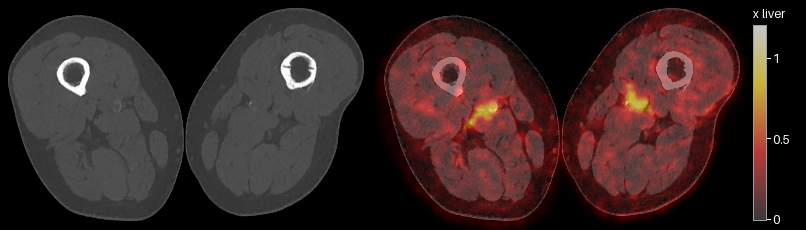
18F-FDG PET/CT, axial view (bone window); CT on the left, PET fused with CT on the right.
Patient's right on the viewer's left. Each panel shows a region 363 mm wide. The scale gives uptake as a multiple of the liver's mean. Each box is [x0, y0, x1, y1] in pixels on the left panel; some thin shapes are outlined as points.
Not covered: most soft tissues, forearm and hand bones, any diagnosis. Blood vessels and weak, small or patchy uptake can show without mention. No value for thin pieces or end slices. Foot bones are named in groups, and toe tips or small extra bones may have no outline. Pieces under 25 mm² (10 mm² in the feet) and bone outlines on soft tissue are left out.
The slice passes through the thighs.
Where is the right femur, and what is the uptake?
At [56, 55, 91, 96]; mean uptake 0.2 times the liver's.
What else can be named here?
Left femur: [281, 50, 316, 89]; mean uptake 0.2 times the liver's